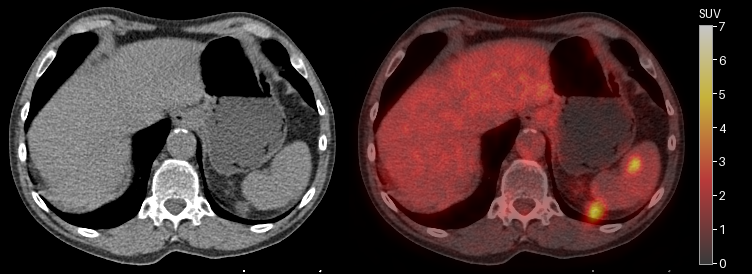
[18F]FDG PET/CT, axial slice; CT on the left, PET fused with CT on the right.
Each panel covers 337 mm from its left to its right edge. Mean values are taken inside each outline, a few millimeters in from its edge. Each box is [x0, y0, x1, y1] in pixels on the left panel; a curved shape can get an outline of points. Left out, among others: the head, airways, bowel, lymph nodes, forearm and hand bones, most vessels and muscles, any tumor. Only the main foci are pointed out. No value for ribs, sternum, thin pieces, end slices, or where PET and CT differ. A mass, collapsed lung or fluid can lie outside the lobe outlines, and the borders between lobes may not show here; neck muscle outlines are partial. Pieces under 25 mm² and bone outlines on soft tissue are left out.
Level of the lung bases and upper abdomen.
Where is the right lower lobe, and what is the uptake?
Outline 163,121 168,122 167,134 151,161 144,198 130,218 107,228 88,228 64,220 55,212 87,215 127,195 134,185 139,187 143,178 141,142 and outline 64,42 76,45 79,52 74,66 40,101 26,123 35,87 51,75 51,64; SUVmean about 0.3.
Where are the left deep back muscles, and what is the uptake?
At [180, 221, 251, 246]; SUVmean about 0.7.
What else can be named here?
Liver: [28, 38, 204, 211]; SUVmean about 2.1
Right deep back muscles: [105, 222, 170, 251]; SUVmean about 0.7
Right middle lobe: [66, 33, 93, 64] and [37, 67, 51, 86]
Vertebra: [151, 159, 202, 228]; SUVmean about 1.0
Stomach: [189, 36, 285, 172]; SUVmean about 0.6
Inferior vena cava: [129, 113, 151, 131]; SUVmean about 1.6
Right ribs: [37, 52, 54, 75] and [21, 102, 28, 120] and [18, 142, 25, 160] and [32, 192, 47, 211] and [138, 199, 151, 218] and [78, 227, 97, 235]
Left upper lobe: [268, 41, 287, 57]
Spleen: [241, 141, 311, 209]; SUVmean about 1.6 outside the focus
Left lower lobe: outline 269,49 281,52 294,71 305,79 313,95 314,106 306,100 291,79 283,74 288,69 286,65 272,58 and [205, 190, 240, 220]
Aorta: [166, 129, 196, 157]; SUVmean about 1.6
Left ribs: [291, 59, 305, 77] and [317, 99, 324, 114] and [320, 135, 325, 149] and [300, 187, 314, 206] and [198, 198, 214, 215] and [251, 224, 271, 231]
There is a focus of increased uptake in the spleen (peak SUV 5.0 in this picture), at [281, 160, 289, 169].
Further areas of uptake in the abdomen or pelvis: [241, 205, 252, 218]; peak SUV 5.4 in this picture.